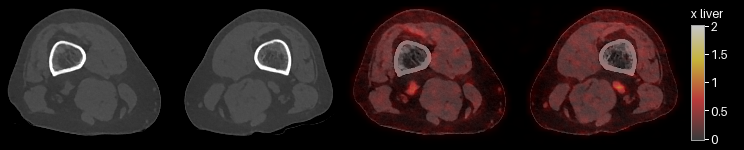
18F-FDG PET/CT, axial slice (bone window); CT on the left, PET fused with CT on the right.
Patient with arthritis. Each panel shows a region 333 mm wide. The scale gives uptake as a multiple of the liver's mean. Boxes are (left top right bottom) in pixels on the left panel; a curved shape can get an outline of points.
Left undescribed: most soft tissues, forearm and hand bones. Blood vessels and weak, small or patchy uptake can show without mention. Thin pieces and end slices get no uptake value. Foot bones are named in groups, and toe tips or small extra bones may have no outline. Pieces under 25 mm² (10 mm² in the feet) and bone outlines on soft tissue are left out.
Thigh level.
The left femur is at (253 37 292 74), mean uptake 0.1 times the liver's. The right femur is at (49 39 86 74), mean uptake 0.1 times the liver's.